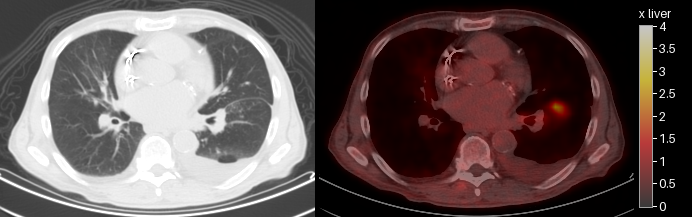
PET/CT with FDG, transverse slice (lung window); left: CT; right: fused PET/CT.
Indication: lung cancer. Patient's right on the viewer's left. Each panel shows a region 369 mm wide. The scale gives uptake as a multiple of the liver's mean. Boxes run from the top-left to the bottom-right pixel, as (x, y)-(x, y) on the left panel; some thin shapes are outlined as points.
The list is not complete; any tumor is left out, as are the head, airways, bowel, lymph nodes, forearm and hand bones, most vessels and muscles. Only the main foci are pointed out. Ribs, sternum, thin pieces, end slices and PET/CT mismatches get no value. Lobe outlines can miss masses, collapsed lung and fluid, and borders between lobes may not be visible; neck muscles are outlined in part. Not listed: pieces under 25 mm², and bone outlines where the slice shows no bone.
Chest.
| Structure | Location | Uptake |
|---|---|---|
| left lower lobe | (194, 97)-(272, 164) and (208, 116)-(215, 121) | mean uptake 0.3 times the liver's |
| right lower lobe | (49, 107)-(144, 177) | mean uptake 0.3 times the liver's |
| right middle lobe | (48, 35)-(127, 115) | mean uptake 0.3 times the liver's |
| left upper lobe | (189, 26)-(272, 114) | mean uptake 0.2 times the liver's |
| right upper lobe | (82, 29)-(134, 42) | - |
| myocardium | (185, 64)-(204, 81) | - |
| left atrium | (129, 83)-(190, 125) | mean uptake 0.7 times the liver's |
| right atrium | (115, 54)-(133, 87) | mean uptake 0.7 times the liver's |
| right ventricle | (149, 34)-(189, 63) | mean uptake 0.6 times the liver's |
| aorta | (140, 58)-(168, 84) and (173, 129)-(197, 152) | mean uptake 0.7 times the liver's |
| left deep back muscles | (163, 181)-(199, 199) | mean uptake 0.4 times the liver's |
| right deep back muscles | (117, 182)-(153, 199) | mean uptake 0.7 times the liver's |
| left scapula | (270, 144)-(289, 162) | - |
| right scapula | (28, 147)-(48, 164) | - |
| sternum | (142, 18)-(173, 30) | - |
| vertebrae (parts of two levels) | (141, 136)-(170, 169) and (141, 174)-(174, 185) and (156, 188)-(160, 194) | mean uptake 0.7 times the liver's |
| right ribs | (52, 38)-(68, 57) and (42, 81)-(48, 101) and (42, 116)-(50, 137) and outline (55, 154) (61, 157) (79, 179) (86, 184) (75, 180) (67, 174) (55, 159) | - |
| left ribs | (249, 36)-(268, 57) and (272, 78)-(279, 98) and (266, 119)-(277, 144) and outline (254, 162) (255, 167) (253, 170) (238, 183) (228, 188) (215, 187) (232, 178) | - |
A focus of increased uptake lies in the left lung field, in or next to the left lower lobe, at (231, 102)-(245, 114); peak uptake 2.6 times the liver's mean.